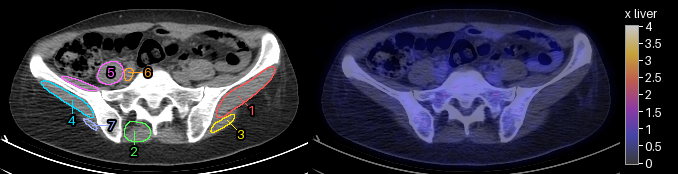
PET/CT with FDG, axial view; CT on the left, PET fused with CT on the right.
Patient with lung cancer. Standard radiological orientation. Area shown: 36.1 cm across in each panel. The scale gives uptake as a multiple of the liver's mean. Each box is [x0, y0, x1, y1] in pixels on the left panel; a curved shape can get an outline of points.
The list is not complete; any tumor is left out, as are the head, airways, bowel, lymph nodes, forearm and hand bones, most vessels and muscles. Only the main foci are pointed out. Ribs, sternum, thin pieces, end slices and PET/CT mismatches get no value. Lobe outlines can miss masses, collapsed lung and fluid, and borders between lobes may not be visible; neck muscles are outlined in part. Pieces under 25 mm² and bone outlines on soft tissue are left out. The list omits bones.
The slice passes through the pelvis.
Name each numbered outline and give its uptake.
1: left gluteus medius, mean uptake 0.3 times the liver's
2: right deep back muscles, mean uptake 0.3 times the liver's
3: left gluteus maximus
4: right gluteus medius, mean uptake 0.3 times the liver's
5: right psoas and iliacus, mean uptake 0.4 times the liver's
6: right iliac vein
7: right gluteus maximus
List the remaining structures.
Left iliac artery: [181, 64, 187, 69]
Right iliac artery: [126, 61, 133, 67]
Left iliac vein: [173, 71, 188, 83]
Left deep back muscles: [159, 124, 183, 143]; mean uptake 0.3 times the liver's
Left iliopsoas: [186, 60, 247, 86]; mean uptake 0.3 times the liver's